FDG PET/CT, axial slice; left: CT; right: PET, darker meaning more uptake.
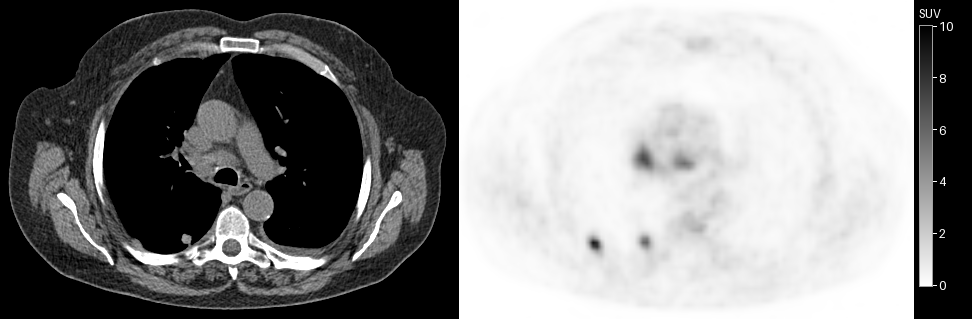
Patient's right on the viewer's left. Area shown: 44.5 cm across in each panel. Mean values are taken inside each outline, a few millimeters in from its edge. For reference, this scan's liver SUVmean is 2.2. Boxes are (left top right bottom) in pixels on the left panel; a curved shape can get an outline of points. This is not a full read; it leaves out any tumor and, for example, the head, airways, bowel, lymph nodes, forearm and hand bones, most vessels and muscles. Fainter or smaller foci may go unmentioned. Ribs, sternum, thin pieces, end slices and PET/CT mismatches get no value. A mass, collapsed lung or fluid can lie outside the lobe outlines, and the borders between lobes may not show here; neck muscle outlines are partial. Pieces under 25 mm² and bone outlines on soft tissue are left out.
Thoracic level.
| Structure | Location | Uptake |
|---|---|---|
| left lower lobe | (265 197 346 246) | SUVmean 0.4, well below the liver |
| right lower lobe | outline 217,196 219,204 209,228 196,241 187,231 177,236 176,242 181,250 156,252 145,247 137,233 129,233 192,219 | SUVmean 0.5, well below the liver |
| left upper lobe | (233 54 361 219) | SUVmean 0.4, well below the liver |
| right upper lobe | (103 54 227 232) | SUVmean 0.4, well below the liver |
| aorta | (197 100 236 141) and (242 189 273 221) | SUVmean 1.6, below the liver |
| pulmonary artery | (237 120 275 176) | SUVmean 1.5, below the liver |
| left deep back muscles | (239 263 284 285) | SUVmean 0.8 |
| right deep back muscles | (177 262 227 284) | SUVmean 0.8 |
| left scapula | outline 397,191 401,195 400,201 384,214 373,240 354,258 354,255 369,239 380,215 | - |
| right scapula | outline 60,193 72,200 82,228 98,246 107,252 112,262 86,238 72,211 59,199 58,194 | - |
| sternum | (220 37 258 52) | - |
| vertebrae (parts of two levels) | outline 228,208 238,209 245,217 249,225 245,244 264,254 269,265 260,267 249,259 225,262 213,258 202,264 193,262 199,251 210,251 217,244 217,220 and (230 266 236 276) | SUVmean 2.1 |
| right ribs | (94 123 102 202) and (205 237 212 243) and (186 247 197 258) and (129 248 178 264) | - |
| left ribs | (320 66 338 85) and (357 160 370 218) and outline 251,235 285,256 322,259 322,262 310,268 278,267 261,249 250,244 | - |
Focal uptake in the chest, right of the midline, next to the right lower lobe and a right rib, at (129 236 142 252): peak SUV 9.0 in this picture. There is a focus of increased uptake in the chest, right of the midline, next to the right upper lobe (peak SUV 7.1 in this picture), at (174 144 198 171). A focus of increased uptake lies in the right lung field, in or next to the right lower lobe, at (181 236 191 249); peak SUV 6.0 in this picture. Focal uptake in the chest, near the midline, at (213 151 235 169): peak SUV 5.6 in this picture.